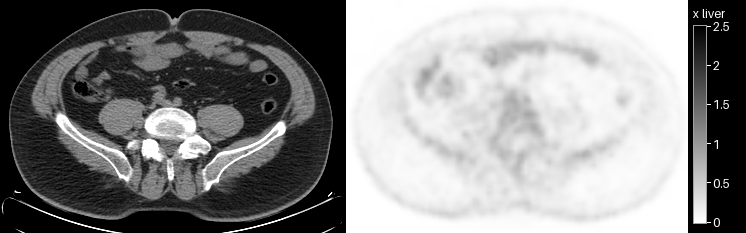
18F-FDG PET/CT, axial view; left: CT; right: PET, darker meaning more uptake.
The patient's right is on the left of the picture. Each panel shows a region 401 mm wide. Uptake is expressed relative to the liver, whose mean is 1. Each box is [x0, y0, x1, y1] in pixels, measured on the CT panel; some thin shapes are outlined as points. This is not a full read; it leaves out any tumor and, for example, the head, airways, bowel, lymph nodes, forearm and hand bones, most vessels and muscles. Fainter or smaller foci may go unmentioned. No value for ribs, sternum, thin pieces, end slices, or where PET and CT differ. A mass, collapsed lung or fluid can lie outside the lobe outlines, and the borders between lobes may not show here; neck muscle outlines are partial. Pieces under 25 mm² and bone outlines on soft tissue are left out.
Lower abdomen, at the iliac crests.
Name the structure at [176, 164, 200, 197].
Left paraspinal muscles, about 0.3 x liver.
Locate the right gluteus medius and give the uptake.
Outline 58,132 106,161 111,172 103,172 78,159 59,141; about 0.1 x liver.
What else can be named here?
Right iliac bone: outline 58,114 63,115 86,138 122,153 132,170 129,179 126,181 121,178 105,158 63,131 56,120; about 0.5 x liver
Right iliacus muscle: [84, 131, 108, 143]
Left psoas muscle: [198, 106, 240, 136]; about 0.2 x liver
Right common iliac vein: [149, 103, 155, 109]
Left gluteus medius: outline 277,139 282,140 282,146 266,163 238,177 229,178 225,175 229,167; about 0.2 x liver
Right paraspinal muscles: [133, 158, 164, 196]; about 0.3 x liver
Right psoas muscle: [100, 100, 142, 134]; about 0.3 x liver
Left iliac bone: outline 280,122 285,127 282,134 231,163 221,172 217,181 205,189 202,172 219,153 259,141; about 0.4 x liver
Left common iliac artery: [174, 97, 181, 105]
Left iliopsoas muscle: [231, 142, 240, 146]
Right iliac artery: [153, 92, 164, 101]
Left common iliac vein: [160, 100, 176, 106]
Vertebrae (parts of two levels): [145, 108, 194, 132] and [179, 136, 209, 153] and [128, 139, 157, 155] and [147, 150, 160, 160] and [182, 151, 194, 158] and [167, 160, 172, 179]; about 0.5 x liver